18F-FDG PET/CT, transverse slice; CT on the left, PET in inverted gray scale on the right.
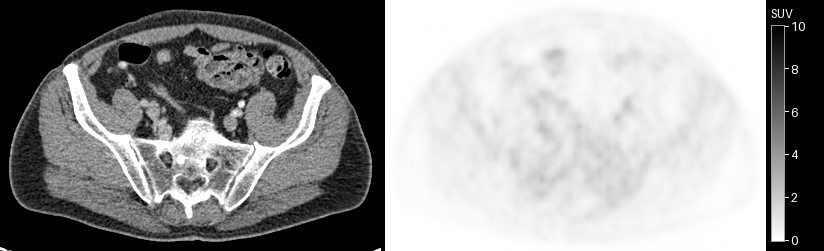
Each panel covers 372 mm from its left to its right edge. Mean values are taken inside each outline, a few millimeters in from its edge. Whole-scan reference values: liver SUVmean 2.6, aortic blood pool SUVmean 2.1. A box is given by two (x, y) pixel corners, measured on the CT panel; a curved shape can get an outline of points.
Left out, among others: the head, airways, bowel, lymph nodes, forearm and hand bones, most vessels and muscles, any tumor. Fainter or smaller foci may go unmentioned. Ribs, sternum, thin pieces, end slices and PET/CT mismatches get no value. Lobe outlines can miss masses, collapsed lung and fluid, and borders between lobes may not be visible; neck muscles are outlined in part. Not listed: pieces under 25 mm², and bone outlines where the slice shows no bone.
The slice passes through the pelvis.
[{"structure": "left iliac artery", "location": "(233, 109)-(241, 116)"}, {"structure": "right iliac artery", "location": "(139, 99)-(148, 105)"}, {"structure": "left iliac vein", "location": "(224, 115)-(237, 130)"}, {"structure": "right iliac vein", "location": "(146, 102)-(158, 119)"}, {"structure": "left deep back muscles", "location": "(196, 203)-(221, 224)", "uptake": "SUVmean about 1.0"}, {"structure": "right deep back muscles", "location": "(158, 202)-(183, 225)", "uptake": "SUVmean about 0.7"}, {"structure": "left gluteus maximus", "location": "(235, 186)-(318, 224)", "uptake": "SUVmean about 0.4"}, {"structure": "right gluteus maximus", "location": "(44, 168)-(149, 225)", "uptake": "SUVmean about 0.5"}, {"structure": "left gluteus medius", "location": "outline (333, 103) (340, 103) (346, 114) (334, 165) (314, 178) (258, 191) (259, 180) (276, 160) (306, 148) (318, 138)", "uptake": "SUVmean about 0.7"}, {"structure": "right gluteus medius", "location": "(39, 95)-(121, 182)", "uptake": "SUVmean about 0.7"}, {"structure": "left gluteus minimus", "location": "(299, 105)-(325, 147)"}, {"structure": "right gluteus minimus", "location": "outline (59, 82) (66, 86) (75, 119) (100, 142) (101, 147) (78, 138) (65, 125) (56, 90)", "uptake": "SUVmean about 0.8"}, {"structure": "left iliopsoas", "location": "(246, 83)-(311, 144)", "uptake": "SUVmean about 0.7"}, {"structure": "right iliopsoas", "location": "(84, 83)-(140, 133)", "uptake": "SUVmean about 0.7"}, {"structure": "left ilium", "location": "outline (313, 75) (325, 79) (329, 88) (318, 100) (314, 124) (308, 136) (273, 156) (249, 195) (227, 210) (226, 200) (236, 177) (252, 159) (255, 143) (278, 145) (298, 127) (312, 98)", "uptake": "SUVmean about 1.3"}, {"structure": "right ilium", "location": "outline (70, 63) (77, 66) (78, 81) (95, 118) (115, 134) (131, 137) (129, 147) (145, 179) (148, 201) (133, 188) (112, 149) (85, 130) (76, 118) (69, 80) (64, 73) (65, 66)", "uptake": "SUVmean about 1.2"}, {"structure": "sacrum", "location": "(132, 120)-(252, 218)", "uptake": "SUVmean about 1.4"}]